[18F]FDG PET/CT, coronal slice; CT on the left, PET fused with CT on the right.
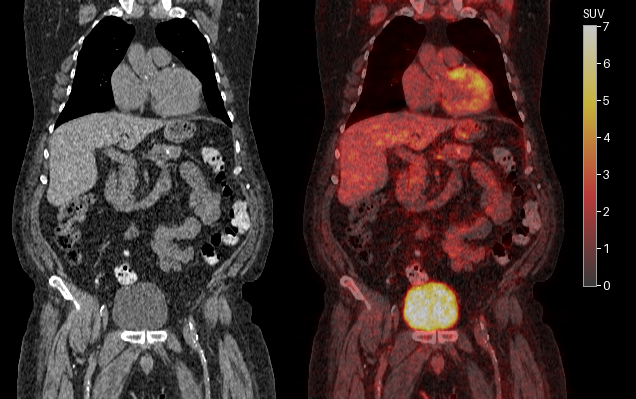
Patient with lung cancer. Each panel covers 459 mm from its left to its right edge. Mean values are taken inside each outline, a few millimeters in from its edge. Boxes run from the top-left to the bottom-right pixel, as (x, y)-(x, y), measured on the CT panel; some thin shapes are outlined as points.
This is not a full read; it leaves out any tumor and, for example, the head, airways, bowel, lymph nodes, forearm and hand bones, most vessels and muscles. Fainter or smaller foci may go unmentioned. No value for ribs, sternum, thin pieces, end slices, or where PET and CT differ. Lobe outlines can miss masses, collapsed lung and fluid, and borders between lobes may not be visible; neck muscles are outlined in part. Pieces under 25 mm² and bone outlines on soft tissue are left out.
The plane lies in the middle of the trunk.
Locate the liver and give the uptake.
At (47, 112)-(170, 205); mean SUV 2.2.
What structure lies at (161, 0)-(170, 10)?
Left clavicle.
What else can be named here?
Right clavicle: (119, 0)-(132, 12); mean SUV 1.7
Portal or splenic vein: (105, 146)-(137, 166) and (155, 159)-(163, 166); mean SUV 1.8, below the liver
Lower lobe of the right lung: (55, 101)-(109, 126); mean SUV 0.5, well below the liver
Pulmonary artery: (150, 47)-(168, 65); mean SUV 1.6, below the liver
Left iliopsoas muscle: (206, 292)-(221, 319)
Upper lobe of the right lung: (77, 17)-(133, 66); mean SUV 0.4, well below the liver
Left ribs: (175, 7)-(184, 18) and (192, 21)-(198, 27) and (204, 36)-(209, 42) and (211, 54)-(215, 63) and (216, 73)-(218, 81) and (221, 92)-(225, 100) and (228, 112)-(232, 121) and (236, 140)-(238, 151) and (234, 169)-(237, 173)
Heart muscle: outline (172, 66) (186, 67) (201, 82) (201, 102) (198, 110) (187, 115) (174, 115) (173, 117) (172, 115) (160, 115) (152, 110) (151, 94) (147, 86) (153, 92) (156, 104) (166, 111) (182, 111) (189, 107) (192, 102) (194, 84) (184, 72) (174, 72) (168, 76) (159, 74) (158, 71) (162, 67); mean SUV 2.7, above the liver
Right iliopsoas muscle: (68, 285)-(97, 351); mean SUV 0.8
Left pubis: (147, 332)-(166, 344); mean SUV 1.7
Right iliac bone: (49, 275)-(70, 299); mean SUV 1.4
Left femoral vein: (183, 324)-(191, 340)
Right atrium: (110, 62)-(146, 110); mean SUV 1.7, below the liver
Stomach with its contents: (163, 120)-(195, 141); mean SUV 2.0, similar to the liver
Right external iliac or femoral vein: (102, 311)-(107, 331)
Pancreas: (117, 163)-(135, 196) and (147, 144)-(180, 158); mean SUV 2.1, similar to the liver
Right external iliac or femoral artery: (99, 305)-(105, 316)
Right pubis: (122, 332)-(143, 344); mean SUV 1.6
Left ventricle: (147, 73)-(193, 110); mean SUV 2.7, above the liver
Right ribs: (104, 7)-(119, 16) and (93, 21)-(97, 25) and (79, 37)-(83, 44) and (73, 51)-(76, 59) and (71, 69)-(74, 78) and (66, 86)-(70, 95) and (59, 103)-(64, 111) and (49, 124)-(53, 132) and (44, 150)-(48, 158) and (40, 176)-(46, 181)
Aorta: (128, 45)-(154, 78); mean SUV 1.7, below the liver
Lower lobe of the left lung: (223, 120)-(231, 125)
Middle lobe of the right lung: (65, 66)-(115, 108); mean SUV 0.4, well below the liver
Bladder: (113, 288)-(165, 329); peak above the display maximum of SUV 7
Left external iliac or femoral artery: (188, 317)-(196, 340)
Upper lobe of the left lung: outline (173, 19) (185, 19) (192, 22) (196, 31) (205, 39) (210, 59) (212, 60) (215, 87) (229, 121) (216, 117) (211, 113) (204, 96) (204, 84) (177, 55) (168, 50) (158, 40) (155, 28) (158, 24) (172, 21); mean SUV 0.4, well below the liver